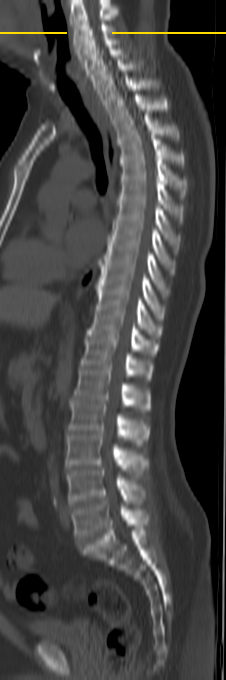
The yellow line on this side view shows where the following axial slice lies.
The slice is at C3.
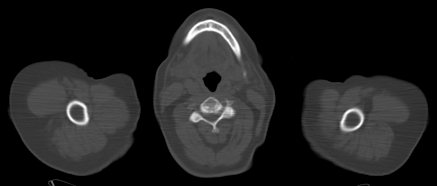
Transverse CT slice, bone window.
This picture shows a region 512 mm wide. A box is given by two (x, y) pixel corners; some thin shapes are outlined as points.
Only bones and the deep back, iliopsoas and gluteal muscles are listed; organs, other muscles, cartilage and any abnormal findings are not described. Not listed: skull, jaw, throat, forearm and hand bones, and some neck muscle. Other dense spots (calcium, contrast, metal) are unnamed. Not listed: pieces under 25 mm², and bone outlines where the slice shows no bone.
Structures:
C3 vertebra: (190, 97)-(234, 131) and (188, 104)-(194, 108)
Left humerus: (340, 107)-(364, 131)
Right humerus: (65, 99)-(88, 125)